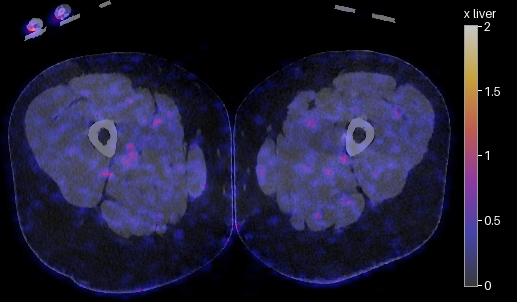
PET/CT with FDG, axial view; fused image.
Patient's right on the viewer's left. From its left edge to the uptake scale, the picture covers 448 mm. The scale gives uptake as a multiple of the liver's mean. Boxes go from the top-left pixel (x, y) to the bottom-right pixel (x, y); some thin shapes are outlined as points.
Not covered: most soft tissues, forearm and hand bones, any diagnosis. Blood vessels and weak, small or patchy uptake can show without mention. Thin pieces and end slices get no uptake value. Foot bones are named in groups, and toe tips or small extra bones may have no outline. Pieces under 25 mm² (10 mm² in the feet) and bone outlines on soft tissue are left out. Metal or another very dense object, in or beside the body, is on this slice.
The slice passes through the thighs.
Structures:
- Left femur: (347, 117) to (375, 156); mean uptake 0.1 times the liver's
- Right femur: (88, 118) to (117, 156); mean uptake 0.1 times the liver's